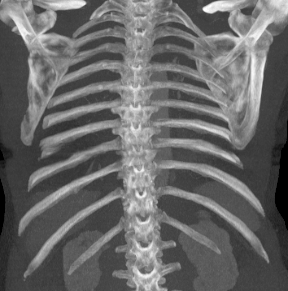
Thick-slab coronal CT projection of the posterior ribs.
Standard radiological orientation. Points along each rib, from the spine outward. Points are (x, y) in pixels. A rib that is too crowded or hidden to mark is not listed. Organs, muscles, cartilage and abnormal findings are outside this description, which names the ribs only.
Right 1st rib: (113, 6)
Left 1st rib: (171, 8)
Right 2nd rib: (112, 17)
Left 2nd rib: (170, 18)
Right 3rd rib: (111, 31) (89, 37)
Left 3rd rib: (169, 31) (189, 37)
Right 4th rib: (110, 47) (88, 53)
Left 4th rib: (168, 47) (188, 52)
Right 5th rib: (108, 64) (86, 70) (65, 79)
Left 5th rib: (166, 67) (186, 71)
Right 6th rib: (106, 85) (85, 91) (64, 97)
Left 6th rib: (164, 84) (185, 88) (206, 94)
Right 7th rib: (106, 105) (85, 109) (64, 116)
Left 7th rib: (164, 102) (185, 105) (205, 110)
Right 8th rib: (106, 124) (85, 129) (65, 136)
Left 8th rib: (164, 122) (185, 123) (206, 127)
Right 9th rib: (107, 146) (87, 154) (67, 163)
Left 9th rib: (165, 142) (186, 143) (207, 147)
Right 10th rib: (109, 169) (88, 178) (68, 188)
Left 10th rib: (167, 163) (188, 165) (209, 170)
Right 11th rib: (111, 196) (91, 208) (71, 221)
Left 11th rib: (169, 189) (190, 196) (211, 204)
Right 12th rib: (113, 231) (94, 248) (74, 266)
Left 12th rib: (171, 221) (193, 234) (214, 247)